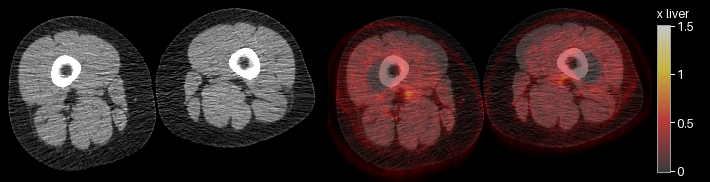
PET/CT with FDG, axial slice; CT on the left, PET fused with CT on the right.
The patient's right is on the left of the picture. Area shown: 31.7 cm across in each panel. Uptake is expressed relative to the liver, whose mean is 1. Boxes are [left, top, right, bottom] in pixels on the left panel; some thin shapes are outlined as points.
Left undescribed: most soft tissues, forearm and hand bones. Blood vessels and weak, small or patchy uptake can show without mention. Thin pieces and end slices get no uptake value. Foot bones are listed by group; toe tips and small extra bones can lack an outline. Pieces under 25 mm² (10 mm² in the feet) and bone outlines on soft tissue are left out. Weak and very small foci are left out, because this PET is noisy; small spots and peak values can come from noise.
The slice passes through the thighs.
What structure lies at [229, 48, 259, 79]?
Left femur, mean uptake 0.2 times the liver's.
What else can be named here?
Right femur: [51, 55, 80, 87]; mean uptake 0.2 times the liver's